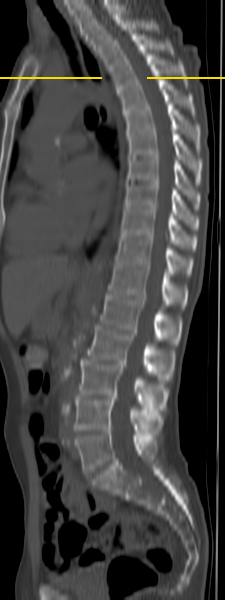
Sagittal CT along the spine; the yellow line, broken over the vertebra, marks the level of the next picture.
Level: T4.
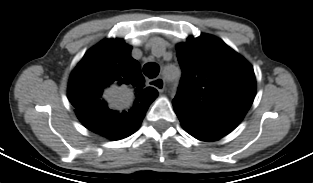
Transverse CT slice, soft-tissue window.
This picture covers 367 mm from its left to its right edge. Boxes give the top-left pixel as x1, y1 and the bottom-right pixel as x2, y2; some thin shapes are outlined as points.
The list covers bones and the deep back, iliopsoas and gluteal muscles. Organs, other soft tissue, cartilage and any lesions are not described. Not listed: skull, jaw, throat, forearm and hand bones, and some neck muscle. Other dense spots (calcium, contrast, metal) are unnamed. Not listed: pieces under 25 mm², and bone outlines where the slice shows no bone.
Anatomy:
T4 vertebra: x1=147 y1=98 x2=174 y2=121 and x1=151 y1=135 x2=163 y2=161
Part of T5: x1=163 y1=127 x2=189 y2=146 and x1=133 y1=137 x2=145 y2=147 and x1=146 y1=127 x2=159 y2=136
Left 1st rib: x1=195 y1=29 x2=198 y2=35
Left 2nd rib: x1=223 y1=38 x2=236 y2=50
Left 3rd rib: x1=254 y1=65 x2=260 y2=80
Left 4th rib: x1=253 y1=91 x2=261 y2=108
Left 5th rib: x1=220 y1=123 x2=244 y2=143 and x1=176 y1=126 x2=199 y2=145
Right 1st rib: x1=108 y1=28 x2=114 y2=36
Right 2nd rib: x1=70 y1=49 x2=84 y2=67
Right 3rd rib: x1=62 y1=96 x2=68 y2=109
Right 4th rib: x1=74 y1=123 x2=87 y2=135
Right 5th rib: outline 145,124 143,131 128,146 109,147 105,145 112,141 130,137
Sternum: x1=130 y1=17 x2=181 y2=36
Left scapula: outline 266,112 276,113 277,115 264,119 260,134 248,146 236,153 232,162 213,158 213,155 224,156 238,151 253,140 260,130 261,119
Right scapula: outline 45,105 50,107 51,126 71,147 82,150 88,145 92,148 100,148 101,152 98,154 95,150 90,149 65,161 63,159 69,154 69,149 51,129 49,115 36,109 36,106
Left deep back muscles: x1=165 y1=140 x2=187 y2=158
Right deep back muscles: x1=132 y1=140 x2=156 y2=158